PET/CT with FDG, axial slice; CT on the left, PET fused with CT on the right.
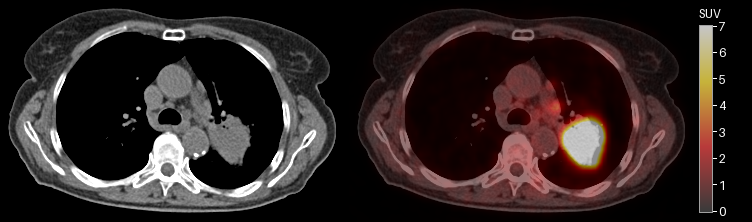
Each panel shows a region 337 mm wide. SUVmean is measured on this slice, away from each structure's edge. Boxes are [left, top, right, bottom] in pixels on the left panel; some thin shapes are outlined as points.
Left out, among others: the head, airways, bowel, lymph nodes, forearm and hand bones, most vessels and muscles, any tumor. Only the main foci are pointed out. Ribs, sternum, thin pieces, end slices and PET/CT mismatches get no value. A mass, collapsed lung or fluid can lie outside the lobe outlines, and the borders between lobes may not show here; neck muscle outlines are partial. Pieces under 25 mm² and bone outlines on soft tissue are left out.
Thoracic level.
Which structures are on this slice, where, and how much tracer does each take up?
[{"structure": "left lower lobe", "location": "[189, 151, 263, 188]", "uptake": "SUVmean 0.8"}, {"structure": "right lower lobe", "location": "[121, 155, 148, 177]"}, {"structure": "left upper lobe", "location": "[181, 38, 282, 168]", "uptake": "SUVmean 0.4"}, {"structure": "right upper lobe", "location": "[56, 34, 183, 177]", "uptake": "SUVmean 0.3"}, {"structure": "aorta", "location": "[158, 65, 192, 97] and [183, 126, 208, 154]", "uptake": "SUVmean 1.0"}, {"structure": "pulmonary artery", "location": "[193, 98, 211, 125]"}, {"structure": "left deep back muscles", "location": "[170, 185, 197, 202]", "uptake": "SUVmean 0.9"}, {"structure": "right deep back muscles", "location": "[132, 182, 160, 197]", "uptake": "SUVmean 0.8"}, {"structure": "left scapula", "location": "outline 311,131 315,132 312,140 296,153 291,165 284,174 272,185 268,186 269,182 287,167 293,153 304,137"}, {"structure": "right scapula", "location": "[24, 122, 64, 174]"}, {"structure": "sternum", "location": "[163, 30, 184, 40]"}, {"structure": "vertebrae (parts of two levels)", "location": "outline 161,135 174,138 182,148 179,168 183,176 199,189 197,193 182,182 170,179 175,173 171,162 163,162 159,168 168,179 153,177 145,184 133,187 138,178 155,168 155,152 163,149 167,142 162,137 158,139 and [155, 138, 166, 151] and [161, 182, 172, 194]"}, {"structure": "right ribs", "location": "[90, 31, 117, 47] and [53, 75, 65, 99] and [52, 131, 62, 156] and outline 150,154 153,159 152,169 132,184 95,187 73,173 75,168 103,182 114,182 140,171 147,164"}, {"structure": "left ribs", "location": "[243, 45, 269, 70] and [283, 103, 288, 130] and [270, 151, 282, 171] and outline 185,158 192,174 211,188 231,192 250,183 260,184 243,196 201,190 184,173 182,165"}]
There is a focus of increased uptake in the left lung field, in or next to the left upper lobe (peak above SUV 7, the top of the scale), at [211, 114, 257, 169].